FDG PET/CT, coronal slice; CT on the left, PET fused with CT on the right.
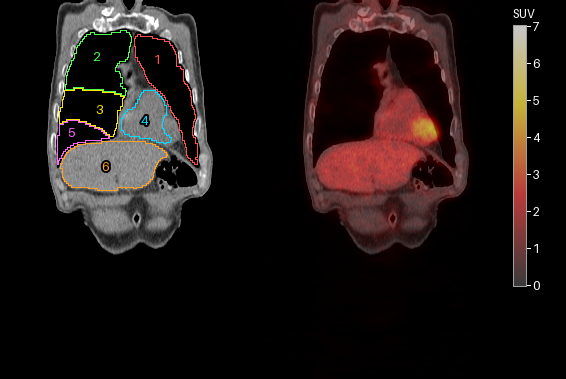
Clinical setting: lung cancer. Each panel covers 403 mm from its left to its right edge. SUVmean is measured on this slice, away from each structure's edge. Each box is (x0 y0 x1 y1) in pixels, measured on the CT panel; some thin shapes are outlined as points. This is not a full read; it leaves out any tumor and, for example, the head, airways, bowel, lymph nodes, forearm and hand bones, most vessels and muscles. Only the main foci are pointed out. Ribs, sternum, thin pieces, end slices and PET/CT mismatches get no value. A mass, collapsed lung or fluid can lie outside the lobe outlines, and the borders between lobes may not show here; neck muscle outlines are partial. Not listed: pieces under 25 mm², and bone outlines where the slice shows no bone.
The plane lies in the front part of the trunk.
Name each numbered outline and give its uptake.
1: left upper lobe, SUVmean 0.3
2: right upper lobe, SUVmean 0.2
3: right middle lobe, SUVmean 0.3
4: right ventricle, SUVmean 2.0
5: right lower lobe, SUVmean 0.2
6: liver, SUVmean 2.2
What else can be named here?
Myocardium: (163 114 178 138); peak SUV 4.9 in this picture
Right clavicle: (102 8 113 16)
Sternum: (107 13 153 33)
Right ribs: (79 30 87 37) and (71 47 75 55) and (62 66 67 74) and (59 83 63 93) and (54 105 58 121) and (51 135 56 147)
Left ribs: (177 53 181 63) and (184 71 187 82) and (192 90 195 102) and (194 120 199 130)